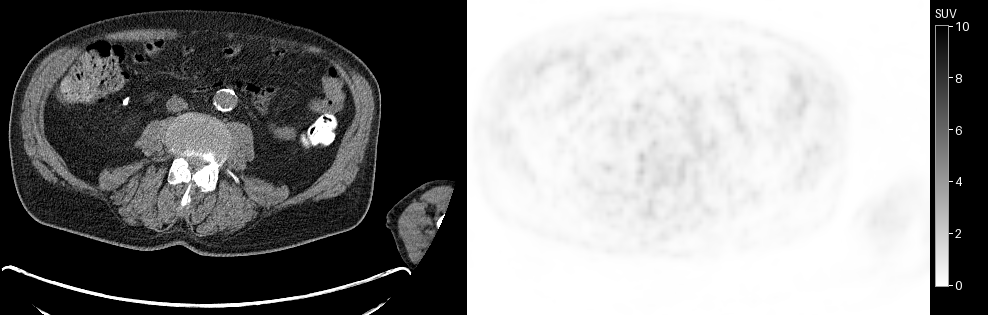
FDG PET/CT, axial slice; CT on the left, PET in inverted gray scale on the right.
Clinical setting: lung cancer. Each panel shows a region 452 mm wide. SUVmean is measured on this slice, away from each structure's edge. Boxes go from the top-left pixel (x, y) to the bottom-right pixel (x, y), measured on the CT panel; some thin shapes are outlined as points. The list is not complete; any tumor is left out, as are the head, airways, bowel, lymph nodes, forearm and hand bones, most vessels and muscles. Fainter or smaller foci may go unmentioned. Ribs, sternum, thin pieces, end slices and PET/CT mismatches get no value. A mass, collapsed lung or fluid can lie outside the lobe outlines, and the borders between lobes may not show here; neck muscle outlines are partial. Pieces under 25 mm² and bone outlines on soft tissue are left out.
Abdomen.
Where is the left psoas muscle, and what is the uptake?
At (232, 123) to (252, 168); mean SUV 0.9.
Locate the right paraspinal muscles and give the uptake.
At (116, 172) to (180, 227); mean SUV 0.7.
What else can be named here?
Right psoas muscle: (136, 120) to (166, 154); mean SUV 0.7
Left paraspinal muscles: (192, 183) to (254, 234); mean SUV 0.7
Vertebrae (parts of two levels): (200, 152) to (220, 190) and (167, 158) to (186, 183) and (176, 166) to (189, 182) and (195, 169) to (209, 191) and (229, 172) to (239, 182) and (181, 186) to (189, 205); mean SUV 1.1
Aorta: (213, 89) to (237, 110); mean SUV 0.9
IVC: (166, 95) to (186, 111); mean SUV 0.9